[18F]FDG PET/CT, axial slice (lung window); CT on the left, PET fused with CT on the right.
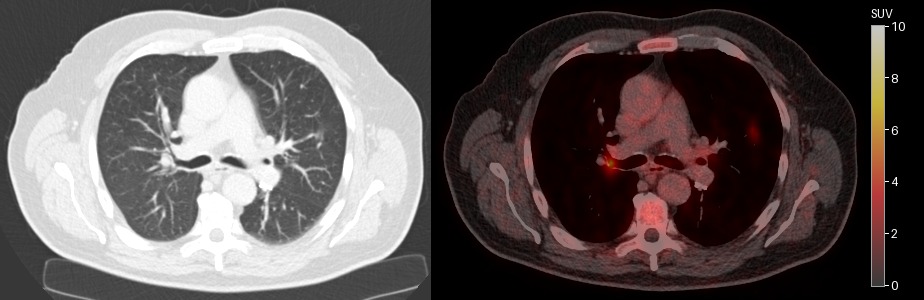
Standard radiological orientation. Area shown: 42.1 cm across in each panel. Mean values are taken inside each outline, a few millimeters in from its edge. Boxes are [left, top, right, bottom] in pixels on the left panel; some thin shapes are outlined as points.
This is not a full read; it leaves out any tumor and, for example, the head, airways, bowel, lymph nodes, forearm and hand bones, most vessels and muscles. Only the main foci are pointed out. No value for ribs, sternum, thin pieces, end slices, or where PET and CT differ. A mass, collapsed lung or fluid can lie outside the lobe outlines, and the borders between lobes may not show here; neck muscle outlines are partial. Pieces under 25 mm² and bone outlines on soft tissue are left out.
Chest.
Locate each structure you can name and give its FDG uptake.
| Structure | Location | Uptake |
|---|---|---|
| left lower lobe | [240, 184, 325, 245] | SUVmean 0.6 |
| right lower lobe | outline 197,173 202,176 200,192 195,199 197,214 193,225 182,235 and [130, 226, 144, 237] | - |
| left upper lobe | [229, 50, 345, 206] | SUVmean 0.4 |
| right upper lobe | [97, 53, 217, 242] | SUVmean 0.4 |
| aorta | [186, 75, 225, 118] and [223, 173, 254, 205] | SUVmean 1.5 |
| pulmonary artery | outline 238,92 244,93 250,104 251,137 261,150 265,163 276,170 273,183 266,183 251,174 238,157 230,138 223,138 194,154 183,152 186,142 210,127 | SUVmean 1.4 |
| left deep back muscles | [225, 250, 257, 269] | SUVmean 0.7 |
| right deep back muscles | [172, 250, 211, 266] | SUVmean 0.9 |
| left scapula | outline 375,180 382,182 383,187 365,201 356,222 331,244 332,240 353,219 361,200 | - |
| right scapula | outline 56,163 62,163 68,168 73,179 74,198 86,220 102,233 103,242 77,211 70,184 57,172 | - |
| sternum | [203, 38, 241, 52] | - |
| vertebrae (parts of two levels) | [180, 194, 251, 256] and [215, 255, 222, 269] | SUVmean 2.8 |
| right ribs | [120, 44, 156, 69] and [89, 141, 97, 183] and [100, 192, 111, 217] and [192, 224, 199, 235] and [117, 229, 152, 249] | - |
| left ribs | [285, 41, 314, 61] and [337, 89, 354, 131] and [343, 155, 351, 181] and [314, 203, 342, 238] and [233, 221, 240, 234] | - |
Focal uptake in the chest, right of the midline, next to the right upper lobe, at [170, 156, 181, 172]: peak SUV 5.9 in this picture.